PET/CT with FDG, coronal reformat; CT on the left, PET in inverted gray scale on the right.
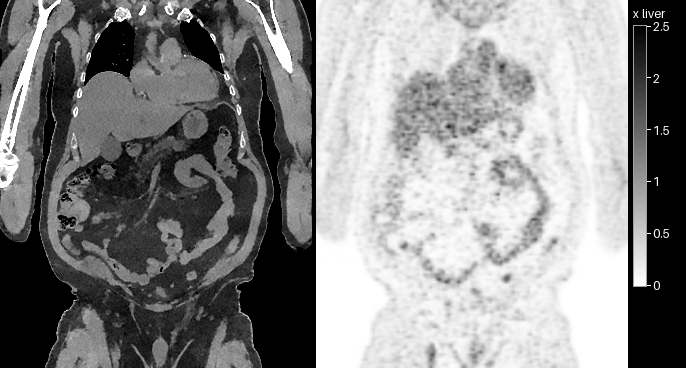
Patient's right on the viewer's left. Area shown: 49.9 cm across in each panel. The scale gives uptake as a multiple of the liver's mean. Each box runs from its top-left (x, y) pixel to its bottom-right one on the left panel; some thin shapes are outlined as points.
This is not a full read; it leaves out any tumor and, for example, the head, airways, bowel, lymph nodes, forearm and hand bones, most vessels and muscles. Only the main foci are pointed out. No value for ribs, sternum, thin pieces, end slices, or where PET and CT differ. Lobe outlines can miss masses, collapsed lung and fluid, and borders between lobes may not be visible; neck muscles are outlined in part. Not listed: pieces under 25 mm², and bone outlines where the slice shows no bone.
The plane lies in the middle of the trunk.
Urinary bladder: (157, 289) to (164, 294). Gallbladder at (100, 149) to (120, 160) and (112, 145) to (120, 150). Liver (77, 70) to (189, 164): here 1.0 times the whole liver's mean. Right middle lobe, (85, 50) to (132, 80), mean uptake 0.3 times the liver's. Left upper lobe (180, 20) to (223, 72): mean uptake 0.2 times the liver's. The right upper lobe is at (93, 19) to (134, 53), mean uptake 0.2 times the liver's. Pancreas, (142, 135) to (187, 164), mean uptake 0.5 times the liver's. Stomach (182, 109) to (207, 137): mean uptake 0.6 times the liver's. Myocardium, outline (186, 56) (193, 56) (203, 60) (213, 71) (217, 79) (217, 93) (212, 99) (200, 100) (199, 102) (183, 100) (172, 92) (169, 84) (171, 68) (178, 60), mean uptake 0.7 times the liver's. Right atrium (129, 58) to (154, 94): mean uptake 1.0 times the liver's. The left ventricle is at (180, 63) to (212, 97), mean uptake 1.0 times the liver's. Right ventricle, (147, 51) to (182, 104), mean uptake 1.0 times the liver's. The aorta is at (146, 34) to (154, 50) and (152, 60) to (156, 65). The pulmonary artery is at (160, 38) to (178, 53), mean uptake 1.1 times the liver's. Left clavicle: (166, 1) to (174, 13). Right clavicle at (140, 5) to (145, 14). Left humerus outline (246, 0) (271, 0) (277, 27) (281, 31) (290, 56) (291, 72) (288, 72) (278, 59) (259, 11) (254, 4): mean uptake 0.2 times the liver's. Right humerus, outline (38, 0) (60, 0) (48, 11) (46, 23) (41, 31) (31, 70) (29, 71) (28, 83) (22, 107) (18, 114) (17, 124) (15, 125) (14, 140) (11, 148) (17, 158) (17, 163) (7, 164) (0, 159) (2, 129) (4, 128) (4, 121) (16, 87) (16, 81) (23, 68) (32, 35) (37, 27), mean uptake 0.1 times the liver's. Right ribs at (115, 8) to (129, 22) and (106, 19) to (111, 27) and (94, 34) to (99, 40) and (86, 53) to (90, 62) and (80, 71) to (84, 80) and (77, 88) to (81, 97) and (73, 106) to (76, 115) and (71, 133) to (76, 147). Left ribs: (177, 8) to (192, 22) and (197, 19) to (203, 25) and (210, 34) to (215, 42) and (219, 53) to (223, 62) and (224, 71) to (229, 79) and (230, 85) to (234, 94) and (236, 105) to (240, 114) and (240, 131) to (245, 145).